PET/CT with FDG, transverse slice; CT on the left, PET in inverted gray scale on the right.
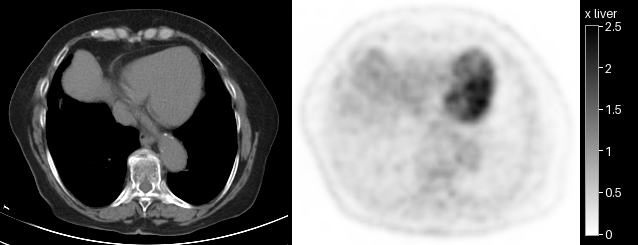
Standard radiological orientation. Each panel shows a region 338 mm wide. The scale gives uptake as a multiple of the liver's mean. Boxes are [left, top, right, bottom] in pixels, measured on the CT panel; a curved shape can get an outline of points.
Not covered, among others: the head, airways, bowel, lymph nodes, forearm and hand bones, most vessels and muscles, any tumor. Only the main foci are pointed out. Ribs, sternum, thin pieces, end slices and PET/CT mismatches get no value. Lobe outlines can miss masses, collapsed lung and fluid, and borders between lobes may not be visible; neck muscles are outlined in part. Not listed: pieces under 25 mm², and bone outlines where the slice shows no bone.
Level of the lung bases and upper abdomen.
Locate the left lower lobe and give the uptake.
At [167, 91, 237, 203]; mean uptake 0.3 times the liver's.
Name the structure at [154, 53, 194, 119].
Left ventricle, mean uptake 1.7 times the liver's.
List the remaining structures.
Left upper lobe: [202, 55, 224, 93]
Right middle lobe: outline 70,55 70,60 61,71 59,78 62,93 66,95 64,98 58,98 53,106 49,106 48,95 54,75 61,63
Right atrium: [118, 92, 137, 115]
Right ventricle: [122, 48, 174, 100]; mean uptake 0.8 times the liver's
Myocardium: outline 180,47 189,49 199,62 202,74 201,92 193,110 183,121 168,124 149,112 147,98 175,49; peak uptake 2.4 times the liver's mean
Inferior vena cava: [112, 104, 134, 125]
Aorta: [159, 137, 187, 172]; mean uptake 0.8 times the liver's
Liver: [66, 52, 106, 97]; mean uptake on this slice 0.9 times the whole liver's mean
Right ribs: [54, 63, 59, 67] and [40, 80, 47, 95] and [41, 111, 45, 127] and [47, 153, 67, 194] and [113, 183, 129, 205]
Vertebrae (parts of two levels): [125, 154, 167, 202] and [139, 198, 151, 210]; mean uptake 0.8 times the liver's
Right lower lobe: [47, 96, 138, 206]; mean uptake 0.4 times the liver's
Left deep back muscles: [149, 202, 189, 220]; mean uptake 0.4 times the liver's
Right deep back muscles: [104, 201, 139, 219]; mean uptake 0.4 times the liver's
Left ribs: [226, 82, 235, 98] and [235, 113, 239, 132] and [221, 157, 237, 197] and [161, 182, 189, 207]